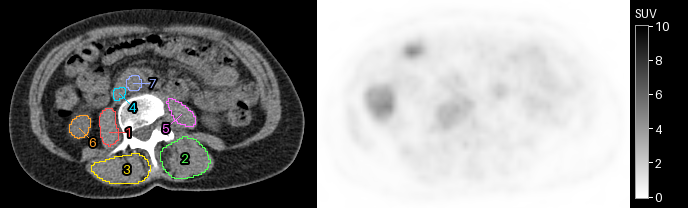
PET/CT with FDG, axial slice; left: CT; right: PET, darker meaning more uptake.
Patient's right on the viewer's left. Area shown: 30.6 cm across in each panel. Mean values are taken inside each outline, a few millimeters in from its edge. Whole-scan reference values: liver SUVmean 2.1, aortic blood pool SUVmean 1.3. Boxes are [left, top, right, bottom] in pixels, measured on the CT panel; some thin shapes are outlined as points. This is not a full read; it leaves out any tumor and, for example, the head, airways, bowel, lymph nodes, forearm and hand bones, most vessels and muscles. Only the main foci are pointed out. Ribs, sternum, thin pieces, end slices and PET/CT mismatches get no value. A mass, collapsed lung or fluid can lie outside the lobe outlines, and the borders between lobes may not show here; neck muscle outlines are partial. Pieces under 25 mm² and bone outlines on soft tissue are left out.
The slice passes through the abdomen.
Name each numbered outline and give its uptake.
1: right psoas muscle, mean SUV 0.9
2: left paraspinal muscles, mean SUV 0.6
3: right paraspinal muscles, mean SUV 0.7
4: IVC
5: left psoas muscle, mean SUV 0.8
6: right kidney
7: aorta
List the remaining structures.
Vertebrae (parts of two levels): [114, 95, 168, 163] and [162, 127, 173, 138]; mean SUV 2.3
There is also increased uptake at [61, 101, 73, 109] (SUV up to 4.6 here).